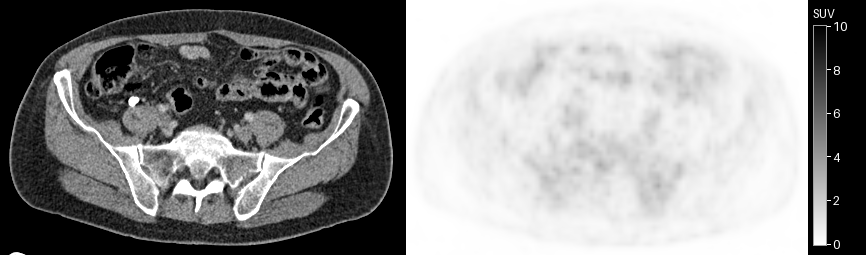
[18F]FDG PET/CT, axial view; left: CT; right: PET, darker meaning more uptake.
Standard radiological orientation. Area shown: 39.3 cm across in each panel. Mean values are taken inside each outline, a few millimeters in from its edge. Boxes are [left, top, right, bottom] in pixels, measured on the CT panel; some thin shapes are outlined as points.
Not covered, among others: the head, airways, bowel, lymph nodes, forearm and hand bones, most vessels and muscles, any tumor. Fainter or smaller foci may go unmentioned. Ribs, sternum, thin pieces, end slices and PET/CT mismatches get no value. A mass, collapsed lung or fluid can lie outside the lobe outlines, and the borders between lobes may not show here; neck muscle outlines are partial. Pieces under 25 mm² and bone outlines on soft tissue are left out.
Pelvic level.
Left iliac artery at [245, 113, 253, 121]. The right iliac artery is at [157, 104, 167, 112]. The left iliac vein is at [237, 127, 252, 141]. Right iliac vein at [157, 114, 170, 130]. Left paraspinal muscles, [202, 196, 230, 223], mean SUV 0.6. Right paraspinal muscles [162, 194, 192, 218]: mean SUV 0.8. The left gluteus maximus is at [259, 191, 323, 221], mean SUV 0.6. Right gluteus maximus, outline 59,170 72,171 121,194 132,202 136,215 123,215 76,195 57,179, mean SUV 0.5. Left gluteus medius, outline 354,120 358,122 355,155 343,173 287,195 270,195 283,174 294,165 323,153 344,135, mean SUV 0.6. The right gluteus medius is at [43, 99, 124, 187], mean SUV 0.7. Left iliacus muscle outline 336,107 339,107 339,113 335,129 323,141 295,153 279,155 274,152 282,142 303,139 308,133 323,130 330,123: mean SUV 0.6. Left psoas muscle [250, 111, 282, 143]: mean SUV 0.7. Right iliopsoas muscle, [77, 102, 156, 144], mean SUV 0.7. Left iliac bone, outline 347,99 355,100 358,110 346,129 318,152 302,156 285,167 262,197 258,210 239,220 233,209 239,191 259,175 265,154 292,159 305,151 316,150 336,129, mean SUV 1.6. Right iliac bone outline 65,68 70,71 73,106 85,123 117,147 138,145 139,167 152,179 158,191 158,206 153,215 134,201 130,184 116,156 95,133 83,129 66,110 54,81 54,74: mean SUV 1.5. The sacrum is at [139, 130, 261, 187] and outline 180,180 186,180 196,191 204,190 213,180 218,180 222,189 221,192 211,192 203,196 196,210 195,196 189,193 173,193, mean SUV 1.7.